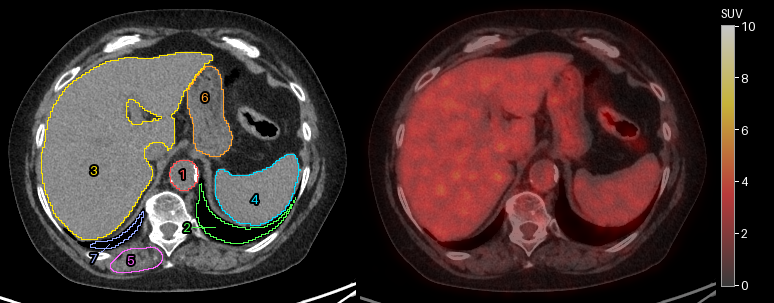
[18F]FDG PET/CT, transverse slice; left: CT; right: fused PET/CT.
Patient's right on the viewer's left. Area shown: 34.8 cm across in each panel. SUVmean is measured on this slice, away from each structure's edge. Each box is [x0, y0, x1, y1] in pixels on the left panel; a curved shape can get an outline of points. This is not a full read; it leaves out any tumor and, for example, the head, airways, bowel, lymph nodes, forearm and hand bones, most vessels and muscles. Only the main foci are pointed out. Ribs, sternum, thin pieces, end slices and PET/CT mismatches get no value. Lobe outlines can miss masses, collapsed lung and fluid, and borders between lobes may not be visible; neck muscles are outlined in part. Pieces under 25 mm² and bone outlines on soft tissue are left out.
Lower chest and upper abdomen.
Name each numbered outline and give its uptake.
1: aorta, mean SUV 2.4, below the liver
2: lower lobe of the left lung, mean SUV 0.7, well below the liver
3: liver, mean SUV 3.1
4: spleen, mean SUV 2.4, below the liver
5: right paraspinal muscles, mean SUV 0.8
6: stomach with its contents, mean SUV 2.6, below the liver
7: lower lobe of the right lung
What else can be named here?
IVC: [145, 143, 166, 159]; mean SUV 3.0, similar to the liver
Portal or splenic vein: [127, 100, 141, 123]
Left paraspinal muscles: [175, 244, 233, 268]; mean SUV 0.8
Vertebrae (parts of two levels): [147, 192, 189, 236] and [149, 236, 184, 254]; mean SUV 2.0
Right ribs: [55, 68, 78, 91] and [36, 125, 43, 147] and [38, 187, 60, 230] and [87, 253, 108, 259]
Left ribs: [291, 83, 304, 100] and [303, 124, 310, 140] and [300, 168, 308, 194] and [190, 220, 200, 234] and [246, 234, 275, 251]